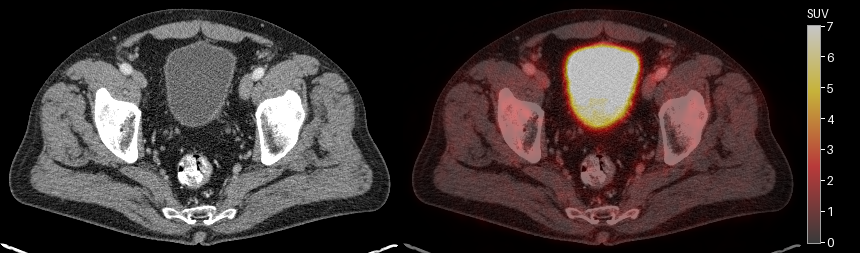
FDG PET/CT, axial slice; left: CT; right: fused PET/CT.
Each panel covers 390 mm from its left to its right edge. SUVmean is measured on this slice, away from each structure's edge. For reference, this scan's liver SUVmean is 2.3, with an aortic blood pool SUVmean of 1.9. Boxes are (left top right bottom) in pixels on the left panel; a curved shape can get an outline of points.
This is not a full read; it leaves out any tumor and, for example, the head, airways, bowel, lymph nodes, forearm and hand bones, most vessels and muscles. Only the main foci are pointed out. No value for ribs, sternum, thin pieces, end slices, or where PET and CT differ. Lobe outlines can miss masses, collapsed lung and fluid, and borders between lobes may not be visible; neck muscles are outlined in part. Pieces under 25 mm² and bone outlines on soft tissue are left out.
Pelvic level.
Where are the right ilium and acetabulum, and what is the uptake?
At (95 88 140 162); SUVmean 1.2.
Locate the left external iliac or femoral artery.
At (252 68 263 79).
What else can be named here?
Left gluteus minimus: outline 316,88 323,89 326,96 323,118 308,147 292,158 302,128 309,119; SUVmean 0.6
Left gluteus maximus: outline 356,156 368,174 368,184 358,192 289,205 249,227 242,227 236,221 259,194 278,183 335,168; SUVmean 0.5
Right external iliac or femoral artery: (121 63 132 75)
Left iliopsoas: (255 60 302 98); SUVmean 0.8
Sacrum: (162 205 235 224); SUVmean 0.9
Right gluteus maximus: outline 44,159 67,171 140,189 157,208 163,222 158,227 148,227 109,205 44,192 33,179 36,168; SUVmean 0.5
Left gluteus medius: (292 96 355 170); SUVmean 0.6
Urinary bladder: (165 42 234 125); peak above SUV 7, the top of the scale
Left ilium and acetabulum: (256 89 304 164); SUVmean 1.0
Right iliopsoas: (83 62 137 102); SUVmean 0.8
Left external iliac or femoral vein: (239 74 254 99)
Right external iliac or femoral vein: (132 71 147 88)
Right gluteus medius: (41 103 83 164); SUVmean 0.6
Right gluteus minimus: outline 75,97 80,100 84,116 107,153 93,150 71,122 68,105; SUVmean 0.6